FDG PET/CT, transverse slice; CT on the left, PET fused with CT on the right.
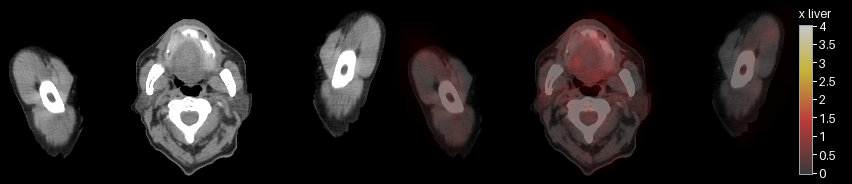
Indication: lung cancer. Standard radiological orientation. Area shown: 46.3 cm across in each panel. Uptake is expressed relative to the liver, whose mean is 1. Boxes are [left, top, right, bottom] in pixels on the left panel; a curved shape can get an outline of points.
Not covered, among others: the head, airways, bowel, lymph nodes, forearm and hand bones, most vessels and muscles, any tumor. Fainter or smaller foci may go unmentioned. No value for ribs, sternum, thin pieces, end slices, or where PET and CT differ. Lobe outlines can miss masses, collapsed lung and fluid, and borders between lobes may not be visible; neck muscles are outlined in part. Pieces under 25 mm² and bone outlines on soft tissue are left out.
Level of the upper cervical spine.
Left humerus [333, 50, 355, 86]: mean uptake 0.2 times the liver's. Right humerus [40, 80, 63, 111]: mean uptake 0.2 times the liver's. Cervical vertebrae (parts of two levels) [168, 97, 207, 142] and [207, 103, 209, 110]: mean uptake 0.2 times the liver's.